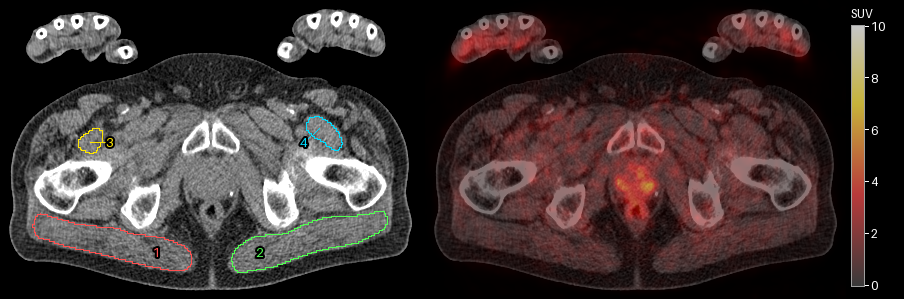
FDG PET/CT, transverse slice; left: CT; right: fused PET/CT.
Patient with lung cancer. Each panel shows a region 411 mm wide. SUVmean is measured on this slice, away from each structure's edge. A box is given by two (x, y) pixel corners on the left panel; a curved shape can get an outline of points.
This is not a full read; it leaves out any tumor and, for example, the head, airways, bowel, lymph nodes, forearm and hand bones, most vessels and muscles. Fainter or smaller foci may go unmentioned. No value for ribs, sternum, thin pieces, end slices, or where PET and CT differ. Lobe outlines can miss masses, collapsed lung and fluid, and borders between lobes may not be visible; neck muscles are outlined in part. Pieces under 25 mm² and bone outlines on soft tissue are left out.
Pelvis.
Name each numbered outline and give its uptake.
1: right gluteus maximus, SUVmean 0.8
2: left gluteus maximus, SUVmean 0.9
3: right iliopsoas, SUVmean 1.5
4: left iliopsoas, SUVmean 1.1
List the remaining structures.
Left ischium: (263, 176)-(298, 229); SUVmean 1.2
Left pubic bone: (212, 119)-(239, 155); SUVmean 2.0
Right ischium: (121, 183)-(159, 227); SUVmean 1.1
Right pubic bone: (183, 120)-(208, 155); SUVmean 1.8
Left femur: (304, 154)-(386, 210); SUVmean 0.6
Right femur: (34, 160)-(113, 214); SUVmean 0.6
There is increased uptake at (215, 181)-(229, 193), (192, 178)-(203, 190), (212, 168)-(219, 179) and (205, 196)-(212, 206) (brightest of these: peak SUV 6.1 in this picture).